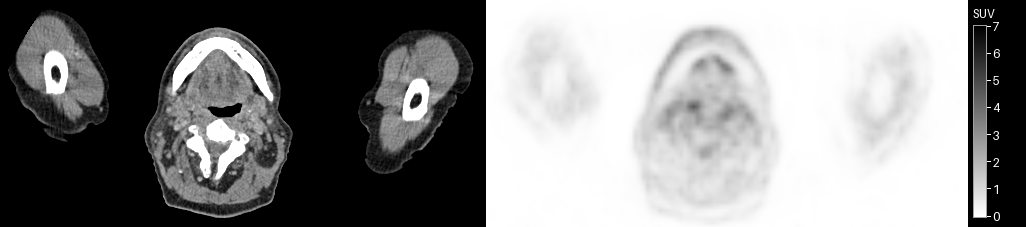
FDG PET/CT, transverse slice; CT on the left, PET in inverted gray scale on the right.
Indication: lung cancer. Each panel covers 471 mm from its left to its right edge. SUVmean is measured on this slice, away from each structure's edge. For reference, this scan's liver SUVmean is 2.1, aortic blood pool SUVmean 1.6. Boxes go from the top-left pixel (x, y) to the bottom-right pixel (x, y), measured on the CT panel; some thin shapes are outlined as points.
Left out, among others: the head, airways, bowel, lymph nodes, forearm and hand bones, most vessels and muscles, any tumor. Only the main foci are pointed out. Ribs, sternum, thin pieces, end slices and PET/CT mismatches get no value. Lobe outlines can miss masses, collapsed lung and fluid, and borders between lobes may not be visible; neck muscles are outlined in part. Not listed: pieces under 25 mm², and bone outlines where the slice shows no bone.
Level of the upper cervical spine.
[{"structure": "left humerus", "location": "(402, 78) to (428, 120)", "uptake": "SUVmean about 1.1"}, {"structure": "right humerus", "location": "(44, 49) to (67, 93)", "uptake": "SUVmean about 0.8"}, {"structure": "cervical vertebra", "location": "(207, 121) to (234, 140) and outline (192, 125) (196, 125) (196, 135) (202, 139) (203, 147) (209, 156) (208, 177) (204, 177) (201, 169) (203, 159) (200, 153) (187, 144) (195, 137) (189, 129) and outline (238, 133) (245, 134) (248, 141) (243, 144) (242, 152) (226, 165) (222, 175) (215, 178) (218, 159) (229, 149) (233, 141) (241, 140)", "uptake": "SUVmean about 1.4"}]
Focal uptake at the level of the upper neck, near the midline, in front of the spine, at (200, 100) to (214, 119): peak SUV 4.5 in this picture. Focal uptake at the level of the upper neck, over 4 cm in front of the spine, at (230, 58) to (245, 71): peak SUV 3.5 in this picture. Focal uptake at the level of the upper neck, left of the midline, in front of the spine, at (234, 106) to (247, 119): peak SUV 3.5 in this picture. Focal uptake at the level of the upper neck, over 4 cm in front of the spine, near the midline, at (211, 60) to (217, 66): peak SUV 3.1 in this picture.